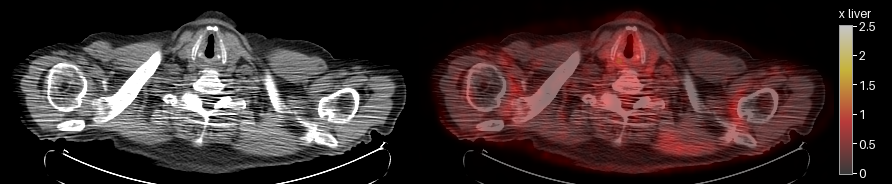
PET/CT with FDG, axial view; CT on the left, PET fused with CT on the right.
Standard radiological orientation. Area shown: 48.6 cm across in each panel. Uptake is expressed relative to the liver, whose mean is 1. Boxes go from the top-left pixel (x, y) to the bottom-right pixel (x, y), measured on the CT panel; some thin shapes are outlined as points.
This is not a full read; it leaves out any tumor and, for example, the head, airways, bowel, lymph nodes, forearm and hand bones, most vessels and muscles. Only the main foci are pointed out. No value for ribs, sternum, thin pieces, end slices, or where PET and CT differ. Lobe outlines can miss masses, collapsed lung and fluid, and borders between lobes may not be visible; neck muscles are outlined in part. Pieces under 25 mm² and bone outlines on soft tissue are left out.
The slice passes through the thoracic inlet.
Anatomy and uptake:
Left deep back muscles: (211, 114) to (233, 140); mean uptake 0.4 times the liver's
Right deep back muscles: (172, 111) to (198, 135); mean uptake 0.4 times the liver's
Left clavicle: (304, 123) to (316, 140) and (272, 93) to (275, 103)
Right clavicle: outline (157, 53) (159, 60) (155, 68) (133, 98) (112, 117) (105, 120) (96, 118) (99, 115) (90, 107) (90, 101) (116, 94); mean uptake 0.4 times the liver's
Left humerus: (319, 88) to (358, 123); mean uptake 0.2 times the liver's
Right humerus: (47, 64) to (87, 110); mean uptake 0.2 times the liver's
Left scapula: (315, 124) to (336, 146)
Right scapula: (59, 119) to (83, 130)
Vertebrae (parts of two levels): (193, 72) to (224, 93) and (172, 95) to (205, 113) and (216, 97) to (245, 107) and (202, 111) to (211, 115) and (205, 116) to (208, 124); mean uptake 0.7 times the liver's
Right rib: (163, 94) to (174, 102)